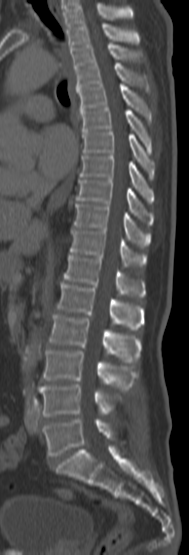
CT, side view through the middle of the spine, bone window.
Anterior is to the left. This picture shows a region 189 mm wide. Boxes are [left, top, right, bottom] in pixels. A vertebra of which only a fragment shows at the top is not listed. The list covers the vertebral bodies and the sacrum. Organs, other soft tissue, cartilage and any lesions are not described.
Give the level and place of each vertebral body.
Vertebral levels from the top down:
T1: [64, 9, 83, 23]
T2: [67, 27, 89, 44]
T3: [72, 47, 93, 65]
T4: [77, 66, 99, 86]
T5: [80, 87, 105, 107]
T6: [83, 111, 110, 131]
T7: [84, 132, 113, 152]
T8: [83, 159, 113, 176]
T9: [80, 182, 112, 203]
T10: [77, 207, 108, 227]
T11: [72, 231, 105, 254]
T12: [66, 257, 99, 282]
L1: [60, 285, 93, 311]
L2: [51, 315, 88, 344]
L3: [45, 351, 82, 377]
L4: [42, 385, 80, 416]
L5: [45, 420, 82, 455]
Sacrum and coccyx: [56, 444, 173, 545]